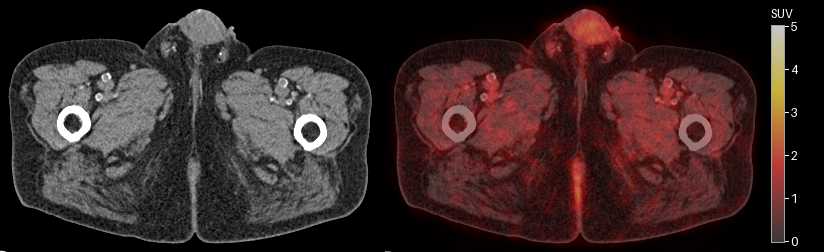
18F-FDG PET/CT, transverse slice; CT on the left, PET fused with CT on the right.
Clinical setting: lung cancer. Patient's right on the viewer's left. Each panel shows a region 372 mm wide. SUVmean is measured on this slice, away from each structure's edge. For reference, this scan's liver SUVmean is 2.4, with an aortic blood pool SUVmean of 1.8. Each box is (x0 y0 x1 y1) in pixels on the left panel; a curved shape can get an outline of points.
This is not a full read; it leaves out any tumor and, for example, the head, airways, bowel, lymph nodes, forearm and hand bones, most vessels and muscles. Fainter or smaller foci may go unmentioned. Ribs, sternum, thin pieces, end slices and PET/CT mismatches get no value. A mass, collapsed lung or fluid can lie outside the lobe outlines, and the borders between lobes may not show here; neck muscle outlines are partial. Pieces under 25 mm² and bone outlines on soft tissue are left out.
Upper thighs.
Left gluteus maximus (254 164 333 217): SUVmean 0.7. The right gluteus maximus is at (46 158 126 216), SUVmean 0.6. Left femur, (294 114 326 150), SUVmean 0.7. The right femur is at (57 105 90 141), SUVmean 0.8.